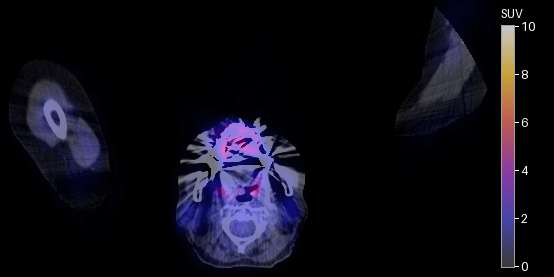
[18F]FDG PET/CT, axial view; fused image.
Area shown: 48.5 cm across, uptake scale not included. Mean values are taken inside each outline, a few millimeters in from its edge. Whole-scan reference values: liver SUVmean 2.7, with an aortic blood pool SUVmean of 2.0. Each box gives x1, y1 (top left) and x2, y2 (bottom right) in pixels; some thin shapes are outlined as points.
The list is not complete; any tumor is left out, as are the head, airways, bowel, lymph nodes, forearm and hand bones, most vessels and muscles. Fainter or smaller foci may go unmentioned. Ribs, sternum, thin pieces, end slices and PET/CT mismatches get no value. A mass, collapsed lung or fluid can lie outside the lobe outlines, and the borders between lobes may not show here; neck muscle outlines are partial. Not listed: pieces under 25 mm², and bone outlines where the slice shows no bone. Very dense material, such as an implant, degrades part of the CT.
Level of the upper cervical spine.
Outlined structures:
Right humerus: x1=44 y1=99 x2=66 y2=138; SUVmean about 1.0
Cervical vertebra: x1=221 y1=205 x2=267 y2=252; SUVmean about 1.9
Focal uptake at the level of the upper neck, over 4 cm in front of the spine, near the midline, at x1=220 y1=136 x2=255 y2=156: peak SUV 4.8 in this picture. Focal uptake at the level of the upper neck, left of the midline, in front of the spine, at x1=251 y1=185 x2=259 y2=194: peak SUV 4.5 in this picture. There is a focus of increased uptake at the level of the upper neck, over 4 cm in front of the spine, near the midline (peak SUV 4.0 in this picture), at x1=240 y1=128 x2=247 y2=131.